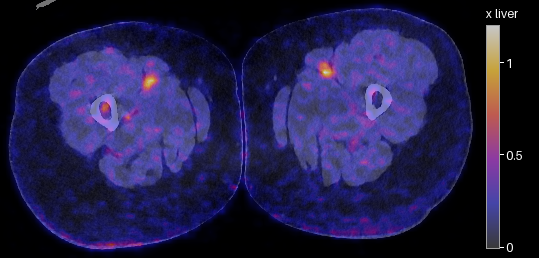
FDG PET/CT, axial slice; fused image.
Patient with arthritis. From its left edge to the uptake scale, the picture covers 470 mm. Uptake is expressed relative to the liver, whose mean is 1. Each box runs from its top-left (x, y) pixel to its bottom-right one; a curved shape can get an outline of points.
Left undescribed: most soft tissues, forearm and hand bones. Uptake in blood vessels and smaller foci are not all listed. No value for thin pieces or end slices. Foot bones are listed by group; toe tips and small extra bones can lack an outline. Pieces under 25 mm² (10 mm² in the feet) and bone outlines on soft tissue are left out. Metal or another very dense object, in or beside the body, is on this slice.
Thigh level.
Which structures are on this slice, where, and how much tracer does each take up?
| Structure | Location | Uptake |
|---|---|---|
| left femur | (366, 82) to (392, 119) | mean uptake 0.2 times the liver's |
| right femur | (91, 93) to (119, 130) | mean uptake 0.4 times the liver's |